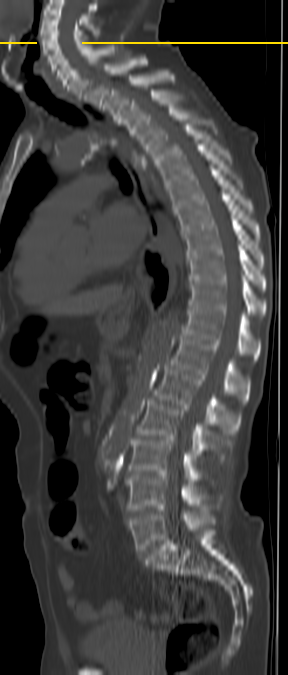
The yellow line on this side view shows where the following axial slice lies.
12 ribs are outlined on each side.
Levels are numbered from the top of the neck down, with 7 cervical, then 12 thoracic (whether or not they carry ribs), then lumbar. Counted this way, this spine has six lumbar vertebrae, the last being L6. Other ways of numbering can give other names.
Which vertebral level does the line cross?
Level: C4.
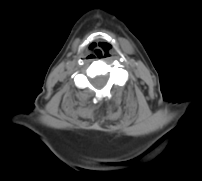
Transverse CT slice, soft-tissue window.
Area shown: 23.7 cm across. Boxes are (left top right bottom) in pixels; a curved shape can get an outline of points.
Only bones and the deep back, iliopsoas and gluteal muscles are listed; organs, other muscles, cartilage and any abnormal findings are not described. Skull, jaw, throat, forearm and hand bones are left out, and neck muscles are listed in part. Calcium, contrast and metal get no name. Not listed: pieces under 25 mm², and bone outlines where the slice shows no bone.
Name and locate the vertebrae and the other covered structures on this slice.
The C4 vertebra is at (87 61 127 99). The part of C5 is at (72 73 94 90).